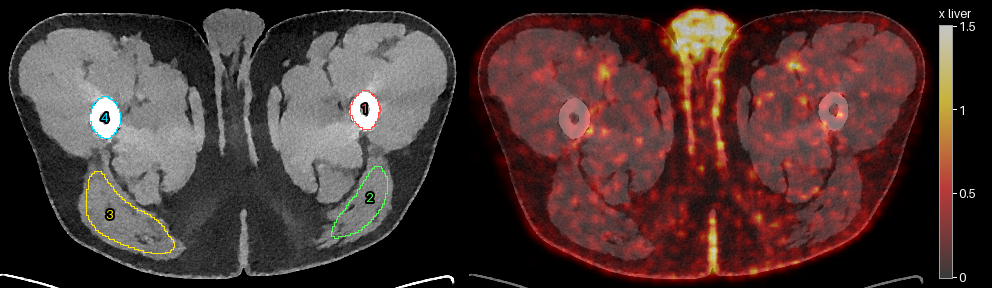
[18F]FDG PET/CT, axial view; left: CT; right: fused PET/CT.
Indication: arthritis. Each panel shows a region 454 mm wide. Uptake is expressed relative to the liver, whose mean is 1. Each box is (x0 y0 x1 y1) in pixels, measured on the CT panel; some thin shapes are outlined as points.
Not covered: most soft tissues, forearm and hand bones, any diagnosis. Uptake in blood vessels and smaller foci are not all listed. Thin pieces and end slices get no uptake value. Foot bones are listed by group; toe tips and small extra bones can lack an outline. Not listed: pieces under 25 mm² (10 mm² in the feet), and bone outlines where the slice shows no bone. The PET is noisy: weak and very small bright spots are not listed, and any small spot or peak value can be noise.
Thigh level.
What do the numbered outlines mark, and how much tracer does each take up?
1: left femur, mean uptake 0.3 times the liver's
2: left gluteus maximus, mean uptake 0.2 times the liver's
3: right gluteus maximus, mean uptake 0.2 times the liver's
4: right femur, mean uptake 0.2 times the liver's
An area of increased uptake lies between the thighs, covering (199 10 267 83); peak over 1.5 x liver, where the scale ends. Focal uptake between the thighs, at (238 228 248 272): peak over 1.5 x liver, where the scale ends. A focus of increased uptake lies in the left thigh, at (318 62 333 70); peak over 1.5 x liver, where the scale ends. A focus of increased uptake lies between the thighs, at (244 78 253 101); peak over 1.5 x liver, where the scale ends. A focus of increased uptake lies between the thighs, at (242 105 250 117); peak uptake 1.4 times the liver's mean. A blood vessel, other physiologic uptake, inflammation or a lesion can look like this.